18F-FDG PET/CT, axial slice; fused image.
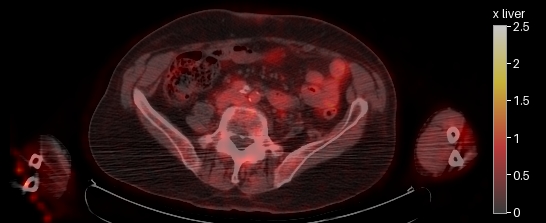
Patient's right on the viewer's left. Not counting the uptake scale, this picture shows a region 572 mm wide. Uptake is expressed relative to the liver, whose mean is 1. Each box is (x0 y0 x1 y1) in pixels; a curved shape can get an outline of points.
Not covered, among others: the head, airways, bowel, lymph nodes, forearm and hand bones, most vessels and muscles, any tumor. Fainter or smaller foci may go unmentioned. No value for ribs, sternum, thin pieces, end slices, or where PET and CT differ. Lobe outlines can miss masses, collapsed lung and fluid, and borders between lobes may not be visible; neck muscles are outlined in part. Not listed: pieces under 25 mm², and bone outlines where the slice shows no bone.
Pelvic level.
Outlined structures:
- Left common iliac artery: (249 91 260 102)
- Right common iliac artery: (233 82 250 93)
- Left common iliac vein: (234 95 245 104)
- Right common iliac vein: (216 91 233 108); mean uptake 0.7 times the liver's
- Left deep back muscles: (242 165 271 193); mean uptake 0.4 times the liver's
- Right deep back muscles: (201 152 231 187); mean uptake 0.3 times the liver's
- Left gluteus medius: outline 359,123 361,133 351,147 331,159 301,170 307,160; mean uptake 0.3 times the liver's
- Right gluteus medius: outline 141,116 167,138 175,150 174,155 146,131 140,122
- Left psoas: (279 118 303 135); mean uptake 0.2 times the liver's
- Right psoas: (187 103 213 130); mean uptake 0.2 times the liver's
- Left ilium: outline 358,98 366,102 367,108 357,122 309,156 288,181 276,187 275,171 286,157 302,146 336,134 346,122 352,103; mean uptake 0.5 times the liver's
- Right ilium: outline 135,89 155,112 188,140 198,159 196,171 185,165 170,140 141,112 134,100; mean uptake 0.4 times the liver's
- Vertebra: outline 235,107 259,112 266,122 267,136 276,148 272,150 267,144 256,144 259,158 255,161 243,161 236,173 237,181 233,182 235,162 221,148 228,140 242,152 254,144 255,140 238,135 209,142 201,139 214,133 225,112; mean uptake 0.6 times the liver's